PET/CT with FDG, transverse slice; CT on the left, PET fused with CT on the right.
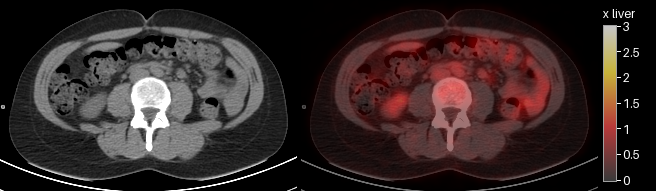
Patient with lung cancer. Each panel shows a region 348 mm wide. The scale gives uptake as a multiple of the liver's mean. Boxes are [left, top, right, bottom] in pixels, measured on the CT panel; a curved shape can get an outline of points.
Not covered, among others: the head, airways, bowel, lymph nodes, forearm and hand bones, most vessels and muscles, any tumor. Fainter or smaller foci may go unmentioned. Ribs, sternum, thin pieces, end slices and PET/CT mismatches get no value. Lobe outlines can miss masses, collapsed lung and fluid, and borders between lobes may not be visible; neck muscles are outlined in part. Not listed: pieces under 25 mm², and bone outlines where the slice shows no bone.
Abdomen.
The right kidney is at [80, 93, 104, 118]. The liver is at [87, 42, 118, 51]. The aorta is at [151, 67, 163, 75]. The inferior vena cava is at [130, 69, 148, 81]. Left deep back muscles, [155, 124, 200, 158], mean uptake 0.2 times the liver's. Right deep back muscles [99, 126, 143, 157]: mean uptake 0.3 times the liver's. The left psoas is at [170, 82, 191, 116], mean uptake 0.2 times the liver's. Right psoas [107, 84, 130, 115]: mean uptake 0.3 times the liver's. Vertebrae (parts of two levels), [131, 78, 169, 126] and outline 140,119 146,123 148,128 152,127 155,119 160,120 163,125 152,129 150,135 151,148 149,150 146,147 147,129 145,127 135,126, mean uptake 0.9 times the liver's.